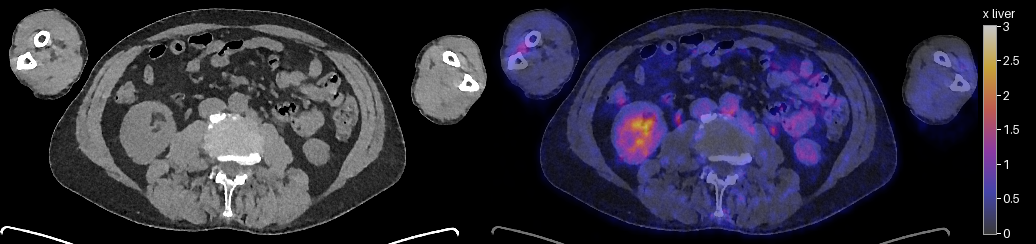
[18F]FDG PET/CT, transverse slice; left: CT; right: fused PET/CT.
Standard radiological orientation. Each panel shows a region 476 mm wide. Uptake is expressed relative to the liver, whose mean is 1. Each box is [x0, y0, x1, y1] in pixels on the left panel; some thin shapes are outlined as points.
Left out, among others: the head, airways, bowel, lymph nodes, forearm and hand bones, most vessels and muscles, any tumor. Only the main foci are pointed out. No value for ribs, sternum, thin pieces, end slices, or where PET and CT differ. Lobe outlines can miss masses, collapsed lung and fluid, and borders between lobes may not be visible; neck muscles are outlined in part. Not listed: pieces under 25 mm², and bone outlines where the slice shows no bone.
Abdominal level.
Left kidney at [303, 139, 329, 164]. Right kidney [119, 102, 173, 162]: mean uptake 1.3 times the liver's. The aorta is at [228, 94, 247, 111], mean uptake 0.8 times the liver's. The inferior vena cava is at [199, 99, 224, 116], mean uptake 0.7 times the liver's. Left deep back muscles [235, 186, 306, 225]: mean uptake 0.3 times the liver's. Right deep back muscles, [150, 180, 222, 220], mean uptake 0.3 times the liver's. Left psoas, [266, 127, 289, 173], mean uptake 0.3 times the liver's. Right psoas, [169, 121, 203, 166], mean uptake 0.3 times the liver's. Vertebrae (parts of two levels): [211, 114, 224, 121] and [220, 155, 259, 164] and [208, 168, 215, 178] and outline 219,172 228,180 246,175 243,184 236,185 230,194 229,208 232,212 230,216 224,216 224,186 214,181.
Increased uptake in or close to the right kidney lies at [141, 120, 160, 134] and [146, 140, 151, 143]; highest among them: peak uptake 2.6 times the liver's mean.